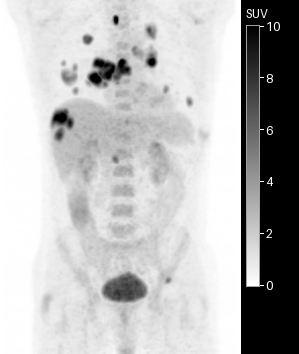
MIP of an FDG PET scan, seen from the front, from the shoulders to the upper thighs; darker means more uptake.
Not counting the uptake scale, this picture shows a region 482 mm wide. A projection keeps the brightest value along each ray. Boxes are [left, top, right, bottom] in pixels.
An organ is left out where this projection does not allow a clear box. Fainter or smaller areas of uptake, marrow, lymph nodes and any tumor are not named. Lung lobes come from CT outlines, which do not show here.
Organs that stand out:
- Liver: [49, 99, 163, 183]; projected value about SUV 2.5
- Spleen: [146, 110, 195, 150]; projected value about SUV 1.9
- Right kidney: [67, 134, 104, 194]; peak SUV 4.1 in this picture
- Left kidney: [142, 137, 173, 192]; peak SUV 4.7 in this picture
- Urinary bladder: [100, 271, 148, 306]; peak SUV 8.2 in this picture
There is a focus of increased uptake in the lower chest or upper abdomen, right of the midline (peak above SUV 10, the top of the scale), at [50, 107, 74, 131]. Increased uptake in the chest, right of the midline covers [86, 56, 132, 89] (peak above SUV 10, the top of the scale). There is a focus of increased uptake in the lower neck or upper chest, near the midline (peak above SUV 10, the top of the scale), at [111, 14, 119, 26]. Focal uptake in the chest, left of the midline, at [143, 46, 157, 69]: peak above SUV 10, the top of the scale. There is a focus of increased uptake in the lower chest or upper abdomen, right of the midline (peak SUV 8.1 in this picture), at [53, 126, 64, 141]. There is a focus of increased uptake in the left lung field, in or next to the left upper lobe (peak SUV 7.3 in this picture), at [144, 25, 156, 39].